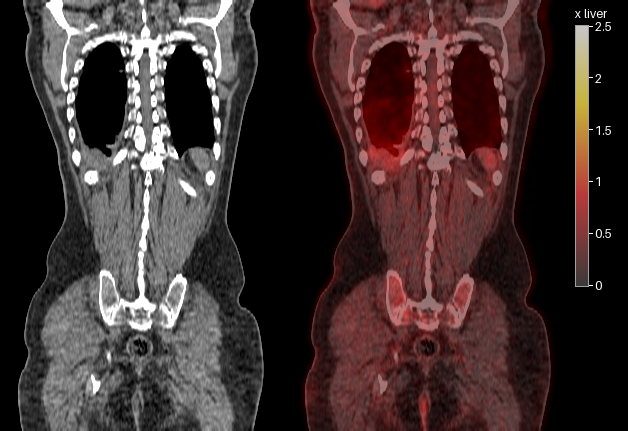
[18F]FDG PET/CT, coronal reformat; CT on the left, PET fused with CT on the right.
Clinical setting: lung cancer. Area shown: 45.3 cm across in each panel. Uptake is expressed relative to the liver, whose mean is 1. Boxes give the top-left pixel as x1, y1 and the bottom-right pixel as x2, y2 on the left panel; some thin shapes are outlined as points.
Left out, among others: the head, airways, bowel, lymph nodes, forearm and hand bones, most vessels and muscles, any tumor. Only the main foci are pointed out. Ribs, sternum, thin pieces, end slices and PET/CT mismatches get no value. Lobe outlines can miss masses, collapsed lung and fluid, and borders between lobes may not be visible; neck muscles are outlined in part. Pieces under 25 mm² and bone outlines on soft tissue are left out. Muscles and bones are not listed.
The plane lies in the back part of the trunk.
| Structure | Location | Uptake |
|---|---|---|
| liver | x1=95 y1=150 x2=97 y2=155 | - |
| lower lobe of the left lung | x1=164 y1=47 x2=213 y2=152 | about 0.3 x liver |
| lower lobe of the right lung | x1=76 y1=72 x2=126 y2=143 and x1=116 y1=137 x2=119 y2=143 | about 0.5 x liver |
| upper lobe of the right lung | x1=80 y1=44 x2=123 y2=86 | about 0.3 x liver |
| spleen | x1=190 y1=147 x2=208 y2=171 | - |